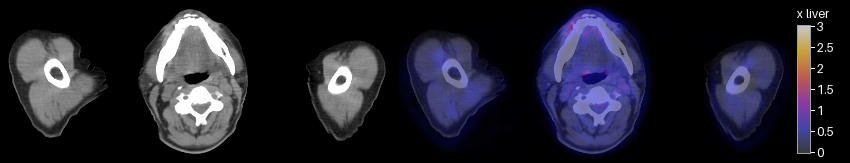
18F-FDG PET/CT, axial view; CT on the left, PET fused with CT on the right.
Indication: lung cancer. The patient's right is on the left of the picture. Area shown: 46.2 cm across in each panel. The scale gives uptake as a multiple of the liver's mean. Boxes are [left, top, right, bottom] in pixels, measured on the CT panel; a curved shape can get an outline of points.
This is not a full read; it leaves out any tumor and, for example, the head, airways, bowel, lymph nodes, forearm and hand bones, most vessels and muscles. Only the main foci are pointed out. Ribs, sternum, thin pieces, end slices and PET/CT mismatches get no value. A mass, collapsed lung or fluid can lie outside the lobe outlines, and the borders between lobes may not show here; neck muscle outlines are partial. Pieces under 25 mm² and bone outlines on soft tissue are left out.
Level of the middle cervical spine.
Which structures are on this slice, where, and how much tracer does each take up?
[{"structure": "left humerus", "location": "[328, 67, 351, 93]", "uptake": "about 0.4 x liver"}, {"structure": "right humerus", "location": "[45, 59, 68, 87]", "uptake": "about 0.3 x liver"}, {"structure": "cervical vertebra", "location": "[175, 87, 222, 124]", "uptake": "about 0.6 x liver"}]